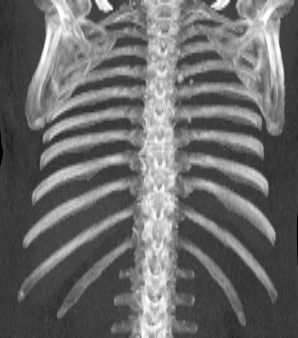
Thick-slab coronal CT projection of the posterior ribs.
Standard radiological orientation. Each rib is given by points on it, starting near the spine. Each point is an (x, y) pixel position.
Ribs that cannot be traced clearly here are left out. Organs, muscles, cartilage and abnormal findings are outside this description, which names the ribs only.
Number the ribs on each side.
Right 1st rib: (132, 10)
Left 1st rib: (190, 9) (211, 10)
Right 2nd rib: (134, 20)
Left 2nd rib: (192, 18) (214, 19)
Right 3rd rib: (134, 33) (114, 32)
Left 3rd rib: (193, 31)
Right 4th rib: (133, 49) (112, 53)
Left 4th rib: (191, 48) (212, 49)
Right 5th rib: (132, 72) (111, 72) (90, 77)
Left 5th rib: (190, 70) (211, 64) (231, 70)
Right 6th rib: (130, 91) (109, 93) (88, 98)
Left 6th rib: (189, 90) (210, 88) (230, 90)
Right 7th rib: (129, 112) (108, 114) (87, 120)
Left 7th rib: (188, 112) (208, 111) (229, 112)
Right 8th rib: (129, 135) (108, 136) (87, 142)
Left 8th rib: (187, 134) (208, 136) (229, 140)
Right 9th rib: (129, 158) (108, 161) (87, 170)
Left 9th rib: (187, 158) (208, 161) (229, 169)
Right 10th rib: (129, 183) (108, 188) (87, 199)
Left 10th rib: (187, 183) (208, 186) (228, 198)
Right 11th rib: (128, 212) (106, 222) (85, 235)
Left 11th rib: (186, 210) (206, 223) (226, 237)
Right 12th rib: (126, 244) (105, 261) (83, 282)
Left 12th rib: (185, 244) (205, 260) (225, 283)